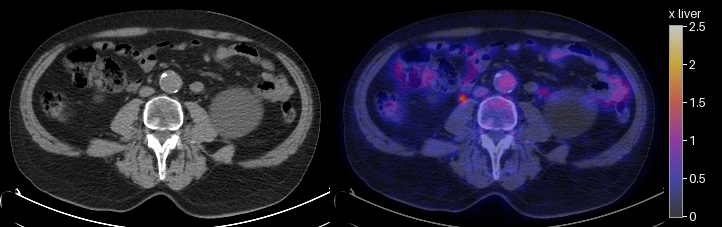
[18F]FDG PET/CT, transverse slice; CT on the left, PET fused with CT on the right.
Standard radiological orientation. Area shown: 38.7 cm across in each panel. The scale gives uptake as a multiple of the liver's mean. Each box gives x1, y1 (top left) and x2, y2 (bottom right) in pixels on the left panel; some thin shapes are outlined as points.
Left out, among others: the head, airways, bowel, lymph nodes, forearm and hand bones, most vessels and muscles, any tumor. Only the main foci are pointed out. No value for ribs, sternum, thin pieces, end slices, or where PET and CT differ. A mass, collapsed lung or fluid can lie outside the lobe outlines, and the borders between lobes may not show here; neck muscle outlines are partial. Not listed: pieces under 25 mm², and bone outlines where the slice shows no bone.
Abdomen.
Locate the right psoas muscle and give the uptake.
At x1=114 y1=101 x2=139 y2=136; about 0.3 x liver.
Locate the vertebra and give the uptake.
At x1=144 y1=96 x2=181 y2=129 and outline 150,137 161,147 166,141 175,140 165,157 162,179 159,175 157,155 148,145; about 0.6 x liver.
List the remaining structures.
Right paraspinal muscles: x1=118 y1=148 x2=155 y2=184; about 0.3 x liver
IVC: x1=139 y1=86 x2=153 y2=95
Left paraspinal muscles: x1=168 y1=149 x2=204 y2=187; about 0.3 x liver
Aorta: x1=159 y1=72 x2=178 y2=92; about 0.9 x liver
Left psoas muscle: x1=187 y1=104 x2=214 y2=141; about 0.2 x liver